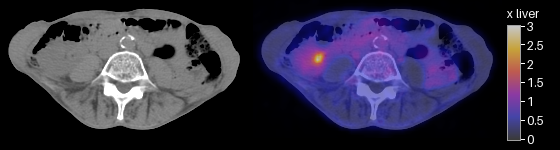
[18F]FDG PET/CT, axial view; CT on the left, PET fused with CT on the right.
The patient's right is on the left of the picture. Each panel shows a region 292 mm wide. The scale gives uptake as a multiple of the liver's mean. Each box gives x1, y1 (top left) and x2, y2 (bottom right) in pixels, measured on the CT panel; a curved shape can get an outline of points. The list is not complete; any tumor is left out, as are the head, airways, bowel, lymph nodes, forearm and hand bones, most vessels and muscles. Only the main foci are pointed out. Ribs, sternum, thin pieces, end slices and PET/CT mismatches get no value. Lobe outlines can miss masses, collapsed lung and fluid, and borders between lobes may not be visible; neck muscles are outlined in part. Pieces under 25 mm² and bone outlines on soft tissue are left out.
Abdomen.
Anatomy and uptake:
- Right kidney: x1=46 y1=54 x2=67 y2=74; mean uptake 1.2 times the liver's
- Aorta: x1=120 y1=34 x2=135 y2=48
- Left deep back muscles: x1=127 y1=96 x2=179 y2=127; mean uptake 0.4 times the liver's
- Right deep back muscles: x1=67 y1=91 x2=116 y2=126; mean uptake 0.4 times the liver's
- Left psoas: x1=149 y1=59 x2=172 y2=86; mean uptake 0.3 times the liver's
- Right psoas: x1=71 y1=53 x2=100 y2=81; mean uptake 0.4 times the liver's
- Vertebra: outline 120,52 130,52 138,56 154,88 141,88 141,79 121,81 108,75 107,84 119,93 124,95 133,88 139,88 141,93 140,97 133,97 124,104 122,118 119,119 119,107 115,98 105,93 103,84 94,84 93,81 103,71 109,59; mean uptake 0.8 times the liver's
Increased uptake in or close to the right kidney lies at x1=61 y1=54 x2=69 y2=62; peak uptake 2.9 times the liver's mean.